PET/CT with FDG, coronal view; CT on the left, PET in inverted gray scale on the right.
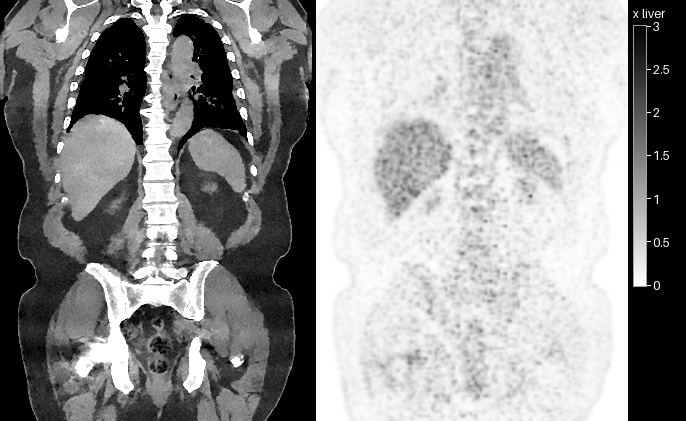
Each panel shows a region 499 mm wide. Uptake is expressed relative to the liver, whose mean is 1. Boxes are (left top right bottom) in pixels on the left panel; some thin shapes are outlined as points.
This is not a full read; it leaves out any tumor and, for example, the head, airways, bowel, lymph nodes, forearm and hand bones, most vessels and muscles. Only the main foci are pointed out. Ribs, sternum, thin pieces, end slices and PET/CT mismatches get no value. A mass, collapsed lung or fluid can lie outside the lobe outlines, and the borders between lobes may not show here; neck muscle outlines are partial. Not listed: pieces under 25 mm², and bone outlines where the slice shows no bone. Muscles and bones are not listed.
The plane lies in the back part of the trunk.
| Structure | Location | Uptake |
|---|---|---|
| left kidney | (204 182 216 190) | - |
| liver | (61 115 134 219) | mean uptake on this slice 1.0 times the whole liver's mean |
| left lower lobe | (178 74 246 149) | mean uptake 0.3 times the liver's |
| right lower lobe | (67 60 145 143) | mean uptake 0.2 times the liver's |
| left upper lobe | (173 14 231 79) | mean uptake 0.2 times the liver's |
| right upper lobe | (85 17 145 75) | mean uptake 0.2 times the liver's |
| spleen | (188 129 245 191) | mean uptake 0.8 times the liver's |
| aorta | (171 35 193 80) and (170 95 193 135) and (185 87 188 91) | mean uptake 0.8 times the liver's |